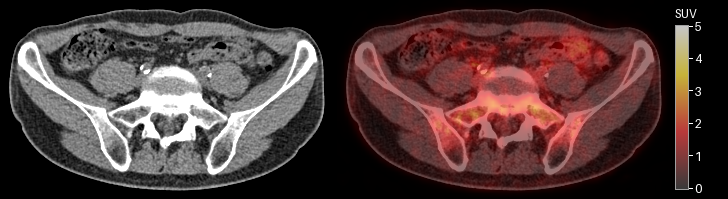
PET/CT with FDG, transverse slice; left: CT; right: fused PET/CT.
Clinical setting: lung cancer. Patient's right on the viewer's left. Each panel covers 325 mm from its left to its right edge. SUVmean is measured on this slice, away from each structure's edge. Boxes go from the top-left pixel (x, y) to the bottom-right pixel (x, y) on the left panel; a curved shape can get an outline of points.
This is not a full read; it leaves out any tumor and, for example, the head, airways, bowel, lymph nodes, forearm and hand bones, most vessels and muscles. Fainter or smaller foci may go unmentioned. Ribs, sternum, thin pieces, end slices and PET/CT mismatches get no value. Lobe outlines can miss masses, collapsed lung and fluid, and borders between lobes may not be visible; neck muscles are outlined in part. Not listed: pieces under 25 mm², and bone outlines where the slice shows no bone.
The slice passes through the pelvis.
Anatomy and uptake:
Left iliac artery: (199, 66) to (211, 76)
Right iliac artery: (139, 63) to (151, 73)
Left iliac vein: (193, 71) to (208, 85)
Right iliac vein: (135, 74) to (143, 85)
Left paraspinal muscles: (169, 143) to (201, 173); mean SUV 0.6
Right paraspinal muscles: (133, 142) to (158, 171); mean SUV 0.5
Left gluteus maximus: (235, 140) to (269, 165); mean SUV 0.6
Right gluteus maximus: (59, 132) to (103, 165); mean SUV 0.6
Left gluteus medius: outline (312, 69) (314, 82) (305, 101) (288, 122) (257, 141) (244, 144) (242, 135) (250, 123) (291, 91); mean SUV 0.6
Right gluteus medius: outline (21, 75) (32, 78) (83, 115) (94, 128) (94, 139) (70, 130) (48, 116) (25, 90); mean SUV 0.7
Left iliacus muscle: outline (289, 58) (289, 73) (280, 87) (248, 107) (233, 107) (233, 102) (249, 94); mean SUV 0.7
Left psoas muscle: (210, 63) to (246, 96); mean SUV 0.8
Right psoas muscle: (92, 60) to (134, 93); mean SUV 0.9
Right iliacus muscle: outline (48, 69) (100, 95) (106, 104) (84, 101) (59, 87); mean SUV 0.7
Left iliac bone: outline (299, 40) (311, 43) (315, 61) (294, 84) (249, 118) (238, 135) (228, 164) (217, 173) (210, 173) (205, 160) (213, 138) (221, 133) (233, 112) (255, 108) (279, 90) (289, 76); mean SUV 1.0
Right iliac bone: outline (27, 42) (35, 43) (44, 71) (59, 88) (85, 105) (104, 109) (108, 121) (126, 138) (131, 159) (126, 170) (113, 167) (102, 151) (92, 120) (80, 107) (45, 87) (19, 64) (19, 49); mean SUV 1.2
Sacrum: (109, 89) to (226, 148); mean SUV 2.0
Vertebra: (170, 68) to (194, 81)